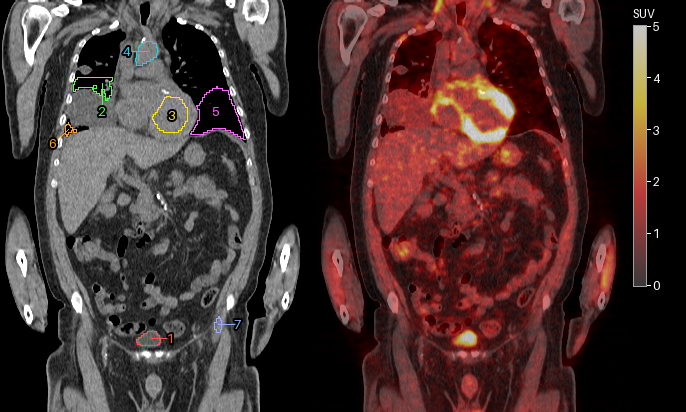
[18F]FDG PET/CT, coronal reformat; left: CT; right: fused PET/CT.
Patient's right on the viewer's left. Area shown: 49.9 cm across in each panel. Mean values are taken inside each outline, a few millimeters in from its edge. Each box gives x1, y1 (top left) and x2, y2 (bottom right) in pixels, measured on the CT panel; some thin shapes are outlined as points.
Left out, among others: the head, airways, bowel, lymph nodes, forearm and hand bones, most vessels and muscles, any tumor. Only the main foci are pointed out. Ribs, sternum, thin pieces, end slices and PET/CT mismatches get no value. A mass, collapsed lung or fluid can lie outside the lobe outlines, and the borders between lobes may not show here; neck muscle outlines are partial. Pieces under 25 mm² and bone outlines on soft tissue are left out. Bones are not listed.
The plane lies in the middle of the trunk.
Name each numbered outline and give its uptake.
1: urinary bladder, peak above SUV 5, the top of the scale
2: right middle lobe, SUVmean 1.0, below the liver
3: left ventricle, SUVmean 1.8, above the liver
4: aorta, SUVmean 1.2, below the liver
5: left lower lobe, SUVmean 0.7, below the liver
6: right lower lobe
7: left iliopsoas
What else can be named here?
Gallbladder: x1=99 y1=191 x2=112 y2=203; SUVmean 0.8, below the liver
Liver: x1=58 y1=124 x2=179 y2=233; SUVmean 1.5
Left upper lobe: x1=162 y1=19 x2=227 y2=104; SUVmean 0.8, below the liver
Right upper lobe: x1=75 y1=30 x2=123 y2=78; SUVmean 0.6, well below the liver
Pancreas: x1=130 y1=191 x2=154 y2=220 and x1=171 y1=170 x2=182 y2=184; SUVmean 1.4, similar to the liver
Stomach: x1=183 y1=142 x2=204 y2=166; SUVmean 2.2, above the liver
Left thyroid lobe: x1=151 y1=0 x2=159 y2=14; SUVmean 1.6, similar to the liver
Myocardium: outline 171,90 181,90 190,97 196,109 195,121 189,134 184,138 157,138 149,130 150,118 156,128 163,133 178,133 188,121 188,107 179,96 168,95; above SUV 5, the top of the scale
Left atrium: x1=127 y1=84 x2=163 y2=115; SUVmean 1.8, above the liver
Right atrium: x1=115 y1=99 x2=145 y2=128; SUVmean 1.6, similar to the liver
Left external iliac or femoral artery: x1=199 y1=341 x2=201 y2=345
Right external iliac or femoral artery: x1=102 y1=337 x2=105 y2=355
Portal and splenic vein: outline 120,161 123,161 123,173 131,178 140,180 149,187 149,190 140,190 134,184 127,183 118,177 117,167 and x1=164 y1=182 x2=170 y2=186; SUVmean 1.4, similar to the liver
Pulmonary artery: x1=135 y1=60 x2=162 y2=76; SUVmean 0.9, below the liver
Right iliopsoas: x1=84 y1=316 x2=87 y2=327
There is a focus of increased uptake in the lower neck, right of the midline (peak SUV 4.1 in this picture), at x1=118 y1=0 x2=126 y2=12. A focus of increased uptake lies in the lower neck, left of the midline, at x1=168 y1=2 x2=174 y2=5; peak SUV 2.8 in this picture. A focus of increased uptake lies in the chest, right of the midline, next to the right upper lobe and a right rib, at x1=85 y1=36 x2=88 y2=40; peak SUV 2.8 in this picture.